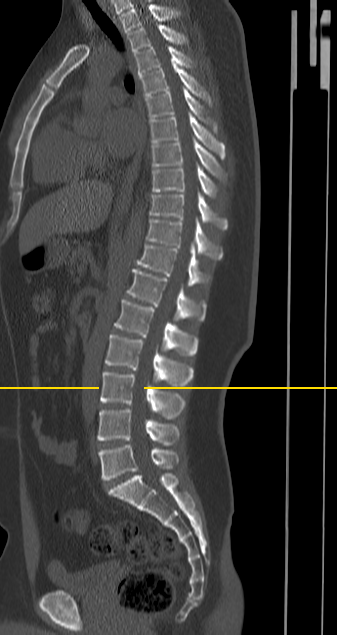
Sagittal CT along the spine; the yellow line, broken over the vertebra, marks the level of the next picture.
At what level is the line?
The line runs through the body of L3.
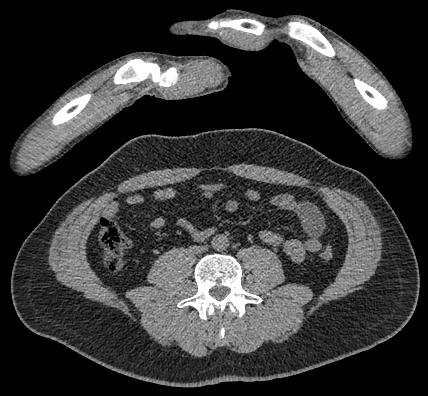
Axial CT, soft-tissue window.
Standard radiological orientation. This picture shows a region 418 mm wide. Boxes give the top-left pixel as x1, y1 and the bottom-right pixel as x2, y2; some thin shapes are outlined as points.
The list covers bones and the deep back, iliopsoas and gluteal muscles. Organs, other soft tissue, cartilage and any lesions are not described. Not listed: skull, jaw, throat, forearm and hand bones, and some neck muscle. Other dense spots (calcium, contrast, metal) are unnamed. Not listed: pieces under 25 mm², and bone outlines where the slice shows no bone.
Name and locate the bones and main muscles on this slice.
Part of L2: x1=209 y1=306 x2=212 y2=313. The L3 vertebra is at x1=178 y1=255 x2=260 y2=319. Left deep back muscles at x1=229 y1=298 x2=299 y2=350. The right deep back muscles are at x1=144 y1=309 x2=216 y2=353. Left psoas: x1=240 y1=247 x2=282 y2=291. Right psoas: x1=150 y1=249 x2=194 y2=296.